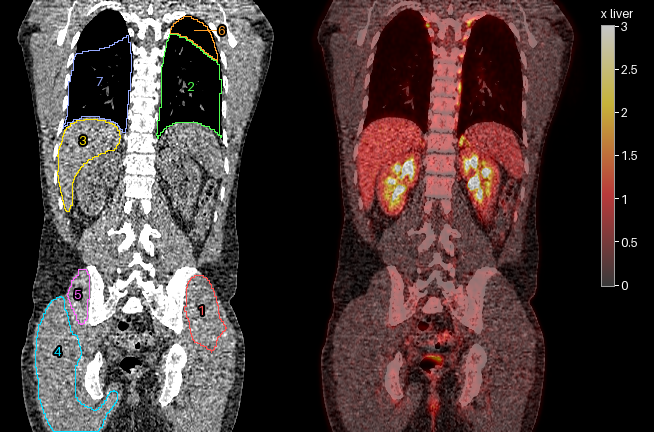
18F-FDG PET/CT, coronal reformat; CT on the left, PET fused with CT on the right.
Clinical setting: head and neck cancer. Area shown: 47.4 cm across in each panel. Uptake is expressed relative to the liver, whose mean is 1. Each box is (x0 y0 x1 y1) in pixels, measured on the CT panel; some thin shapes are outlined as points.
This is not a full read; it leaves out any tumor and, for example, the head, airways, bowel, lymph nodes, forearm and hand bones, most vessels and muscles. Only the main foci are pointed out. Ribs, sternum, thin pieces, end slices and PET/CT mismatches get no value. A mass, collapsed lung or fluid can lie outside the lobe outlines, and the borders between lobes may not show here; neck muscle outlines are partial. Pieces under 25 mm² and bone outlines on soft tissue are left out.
The plane lies in the back part of the trunk.
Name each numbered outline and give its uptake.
1: left gluteus medius, mean uptake 0.2 times the liver's
2: left lower lobe, mean uptake 0.3 times the liver's
3: liver, here 1.0 times the whole liver's mean
4: right gluteus maximus, mean uptake 0.2 times the liver's
5: right gluteus medius, mean uptake 0.2 times the liver's
6: left upper lobe, mean uptake 0.3 times the liver's
7: right lower lobe, mean uptake 0.3 times the liver's
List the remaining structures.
Left kidney: (159 149 199 208); mean uptake 1.9 times the liver's
Right kidney: (76 152 119 216); mean uptake 2.3 times the liver's
Right upper lobe: (76 10 127 52); mean uptake 0.2 times the liver's
Spleen: (163 123 221 179); mean uptake 0.8 times the liver's
Left deep back muscles: (153 0 171 20) and (151 259 164 270); mean uptake 0.3 times the liver's
Right deep back muscles: (101 243 129 280) and (128 0 147 20); mean uptake 0.3 times the liver's
Left gluteus maximus: (184 329 232 431); mean uptake 0.2 times the liver's
Left psoas: (153 185 170 229); mean uptake 0.2 times the liver's
Right psoas: (111 179 122 217); mean uptake 0.2 times the liver's
Left ilium: (163 267 196 333); mean uptake 0.5 times the liver's
Left hip bone: (159 344 186 406); mean uptake 0.5 times the liver's
Right ilium: (87 267 103 326); mean uptake 0.6 times the liver's
Right hip bone: (85 353 102 399); mean uptake 0.5 times the liver's
Sacrum: (142 286 167 323) and (103 286 126 318) and (123 297 141 312); mean uptake 0.6 times the liver's
Left scapula: outline 220,7 224,13 228,31 235,40 233,47 228,43 228,35 226,33 223,22 223,13 220,11
Right scapula: outline 70,7 71,9 66,31 62,43 58,44 57,37 60,29 64,28 67,24 68,10
Vertebrae (parts of 15 levels): (148 6 152 14) and (130 13 138 21) and (163 13 169 21) and (139 19 160 28) and (137 28 145 37) and (154 28 160 40) and (137 47 158 62) and (135 64 156 78) and (133 81 155 96) and (131 98 153 113) and (130 114 153 131) and (127 133 153 151) and (125 155 154 173) and (125 176 153 197) and (142 201 149 213) and (123 202 130 213) and (117 223 134 248) and (139 224 160 251) and (107 230 113 235) and (150 243 152 255) and (118 246 121 251) and outline 134,253 138,253 142,263 150,265 150,267 145,268 141,266 139,263 133,263 130,266 128,266 134,260 and (150 269 153 276) and outline 134,271 138,272 143,283 149,283 149,285 140,285 134,277 133,279 129,280 126,285 121,286 121,289 120,280 124,283 129,279 129,275; mean uptake 0.7 times the liver's
Right ribs: (92 1 112 9) and (121 12 129 21) and (128 29 133 36) and (71 32 78 46) and (131 44 138 55) and (67 54 72 66) and (133 59 136 69) and (65 75 68 87) and (131 76 134 85) and (129 92 132 102) and (63 95 67 109) and (128 110 131 119) and (57 120 62 134) and (54 145 56 159) and (54 171 56 184) and (59 199 61 207)
Left ribs: (171 12 184 20) and (210 23 218 39) and (163 29 169 37) and (159 47 164 56) and (221 51 225 66) and (157 63 160 72) and (223 76 227 91) and (156 81 158 87) and (155 95 157 102) and (222 101 225 116) and (154 114 156 119) and (223 130 226 144) and (225 158 227 172) and (220 187 223 198) and (215 212 216 219)
On PET there is increased uptake at (164 155 177 172), (167 171 182 200) and (181 167 191 178), in or next to the left kidney (brightest of these: peak above 3 times the liver's mean, the top of the scale). On PET there is increased uptake at (85 177 105 204) and (93 158 113 179), in or next to the right kidney (brightest of these: peak above 3 times the liver's mean, the top of the scale).
A focus of increased uptake lies in the chest, left of the midline, next to the left lower lobe and the spine, at (158 82 161 93); peak uptake 2.2 times the liver's mean. There is a focus of increased uptake in the chest, left of the midline, next to the left upper lobe and the spine (peak uptake 2.0 times the liver's mean), at (167 19 172 27). There is a focus of increased uptake in the chest, left of the midline, next to the left lower lobe and a left rib (peak uptake 1.6 times the liver's mean), at (163 38 165 40). At the edge of a vertebra, degenerative change or muscle can take up FDG; infection, inflammation or a tumor can look the same.
Further areas of uptake in the abdomen or pelvis: (159 138 162 144); peak uptake 2.3 times the liver's mean.